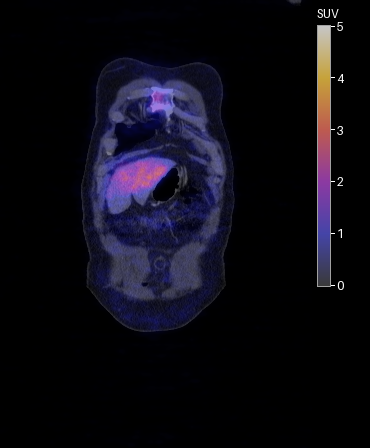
18F-FDG PET/CT, coronal slice; PET fused with CT.
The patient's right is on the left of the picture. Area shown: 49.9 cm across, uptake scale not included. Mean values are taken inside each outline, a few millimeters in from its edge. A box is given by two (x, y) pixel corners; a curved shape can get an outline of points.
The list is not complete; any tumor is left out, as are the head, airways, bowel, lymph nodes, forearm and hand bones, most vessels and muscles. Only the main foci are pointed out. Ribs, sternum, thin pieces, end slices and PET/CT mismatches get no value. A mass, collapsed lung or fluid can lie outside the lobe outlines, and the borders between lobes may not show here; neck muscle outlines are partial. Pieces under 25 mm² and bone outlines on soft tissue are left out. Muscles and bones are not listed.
The plane lies in the front part of the trunk.
| Structure | Location | Uptake |
|---|---|---|
| liver | (106, 157)-(174, 212) | mean SUV 1.7 |
| middle lobe of the right lung | (116, 125)-(152, 152) | - |
| stomach with its contents | (151, 166)-(182, 202) | mean SUV 0.1 |